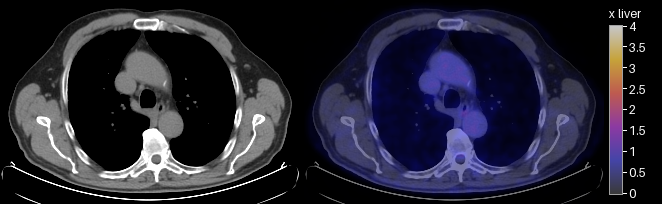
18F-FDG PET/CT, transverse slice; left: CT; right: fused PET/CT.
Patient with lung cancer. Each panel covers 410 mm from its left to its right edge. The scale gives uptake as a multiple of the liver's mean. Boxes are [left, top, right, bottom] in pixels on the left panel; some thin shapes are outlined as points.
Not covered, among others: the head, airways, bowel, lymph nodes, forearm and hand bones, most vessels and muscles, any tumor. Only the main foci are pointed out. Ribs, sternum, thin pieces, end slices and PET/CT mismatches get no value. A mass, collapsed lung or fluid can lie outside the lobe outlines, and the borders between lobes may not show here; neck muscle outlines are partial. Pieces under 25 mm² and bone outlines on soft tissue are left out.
The slice passes through the chest.
Left lower lobe, [170, 133, 223, 165], mean uptake 0.3 times the liver's. Left upper lobe, [146, 31, 235, 147], mean uptake 0.2 times the liver's. Right upper lobe [68, 30, 148, 170]: mean uptake 0.3 times the liver's. The aorta is at [126, 52, 166, 84] and [158, 112, 183, 137], mean uptake 0.8 times the liver's. Left deep back muscles at [160, 170, 182, 181]. The right deep back muscles are at [131, 171, 153, 183], mean uptake 0.4 times the liver's. Left scapula: outline 257,114 263,116 264,119 254,127 255,135 249,147 234,161 232,166 233,172 227,173 231,162 251,141 253,136 252,120. Right scapula: outline 40,116 49,119 50,132 54,145 72,161 76,172 73,172 70,161 53,147 48,128 37,121 37,118. The sternum is at [134, 19, 160, 29]. The vertebrae (parts of two levels) are at [151, 130, 167, 147] and outline 147,131 162,142 166,148 165,160 179,169 180,173 162,167 157,170 146,169 136,176 131,175 145,161 143,143 and [154, 170, 159, 180]. Right ribs at [63, 68, 68, 102] and [66, 122, 73, 139] and [76, 149, 89, 164] and outline 142,152 144,155 143,161 124,177 101,176 104,172 121,171 130,167 138,160. The left ribs are at [231, 71, 238, 93] and [235, 109, 240, 127] and [223, 140, 234, 159] and outline 169,151 172,157 184,166 201,167 202,169 192,173 182,170 169,162 167,158.